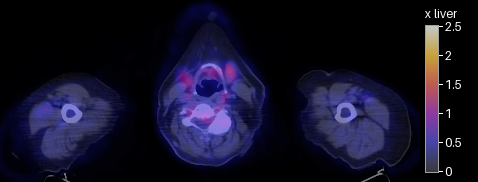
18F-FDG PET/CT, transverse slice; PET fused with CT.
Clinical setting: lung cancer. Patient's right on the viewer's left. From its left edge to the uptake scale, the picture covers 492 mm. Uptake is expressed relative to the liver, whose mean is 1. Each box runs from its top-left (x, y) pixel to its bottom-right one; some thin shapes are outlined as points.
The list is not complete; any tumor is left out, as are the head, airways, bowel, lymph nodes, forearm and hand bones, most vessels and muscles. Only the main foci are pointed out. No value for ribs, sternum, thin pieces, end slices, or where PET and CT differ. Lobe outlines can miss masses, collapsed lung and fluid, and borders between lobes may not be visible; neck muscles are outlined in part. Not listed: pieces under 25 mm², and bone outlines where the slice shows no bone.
Level of the middle cervical spine.
Left humerus, (336, 102) to (356, 122), about 0.4 x liver. Right humerus (61, 104) to (80, 122): about 0.5 x liver. Cervical vertebrae (parts of two levels) at (182, 104) to (213, 126) and (180, 108) to (187, 113) and (218, 110) to (225, 117) and (211, 116) to (228, 132).